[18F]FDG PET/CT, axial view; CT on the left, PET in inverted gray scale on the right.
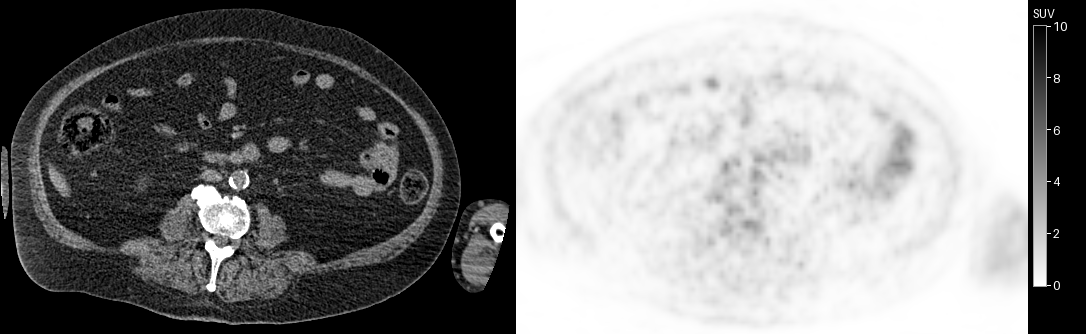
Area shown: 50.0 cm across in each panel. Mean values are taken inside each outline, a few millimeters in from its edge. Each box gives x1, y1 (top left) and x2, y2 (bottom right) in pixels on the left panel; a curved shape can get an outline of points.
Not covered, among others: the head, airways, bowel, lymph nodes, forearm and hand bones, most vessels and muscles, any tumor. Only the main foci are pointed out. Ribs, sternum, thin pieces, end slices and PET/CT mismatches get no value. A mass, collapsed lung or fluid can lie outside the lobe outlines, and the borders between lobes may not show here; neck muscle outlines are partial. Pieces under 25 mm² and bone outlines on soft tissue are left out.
Abdominal level.
| Structure | Location | Uptake |
|---|---|---|
| right kidney | x1=138 y1=178 x2=145 y2=188 | - |
| liver | x1=49 y1=166 x2=68 y2=195 | - |
| aorta | x1=229 y1=170 x2=248 y2=188 | SUVmean 2.9 |
| inferior vena cava | x1=201 y1=169 x2=220 y2=181 | - |
| left deep back muscles | x1=221 y1=259 x2=285 y2=300 | SUVmean 0.9 |
| right deep back muscles | x1=140 y1=250 x2=208 y2=291 | SUVmean 0.9 |
| left psoas | x1=255 y1=206 x2=283 y2=248 | SUVmean 0.9 |
| right psoas | x1=161 y1=198 x2=191 y2=238 | SUVmean 1.1 |
| vertebra | x1=198 y1=195 x2=250 y2=237 and outline 206,242 213,242 218,249 230,247 233,250 217,267 213,291 208,288 212,275 212,259 206,249 | SUVmean 2.2 |